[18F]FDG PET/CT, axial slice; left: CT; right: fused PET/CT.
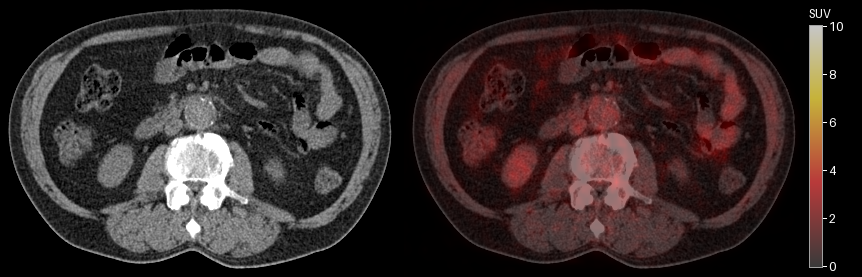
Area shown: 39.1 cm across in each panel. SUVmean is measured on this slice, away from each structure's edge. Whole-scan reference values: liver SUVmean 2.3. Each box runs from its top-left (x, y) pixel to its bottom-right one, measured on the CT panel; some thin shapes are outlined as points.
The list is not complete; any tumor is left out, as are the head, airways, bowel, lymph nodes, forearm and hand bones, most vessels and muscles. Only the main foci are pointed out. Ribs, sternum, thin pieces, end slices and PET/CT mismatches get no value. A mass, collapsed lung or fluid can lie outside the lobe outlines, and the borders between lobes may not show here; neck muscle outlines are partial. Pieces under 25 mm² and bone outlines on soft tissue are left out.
The slice passes through the abdomen.
Anatomy and uptake:
Left kidney: (266, 161) to (282, 180)
Right kidney: (99, 145) to (133, 186); SUVmean 2.4, similar to the liver
Aorta: (185, 99) to (216, 129); SUVmean 1.9, below the liver
Inferior vena cava: (165, 119) to (182, 135)
Left deep back muscles: (202, 205) to (275, 252); SUVmean 0.8
Right deep back muscles: (111, 205) to (185, 249); SUVmean 0.8
Left psoas: (231, 145) to (251, 192); SUVmean 1.0
Right psoas: (137, 147) to (162, 192); SUVmean 1.1
Vertebrae (parts of two levels): (164, 135) to (246, 208) and (175, 193) to (186, 206) and (201, 195) to (212, 208) and (186, 221) to (199, 234); SUVmean 1.5